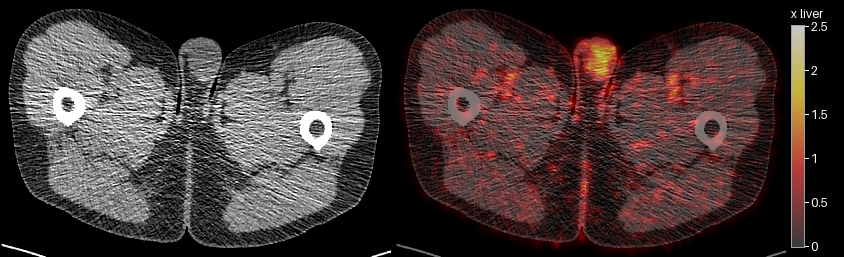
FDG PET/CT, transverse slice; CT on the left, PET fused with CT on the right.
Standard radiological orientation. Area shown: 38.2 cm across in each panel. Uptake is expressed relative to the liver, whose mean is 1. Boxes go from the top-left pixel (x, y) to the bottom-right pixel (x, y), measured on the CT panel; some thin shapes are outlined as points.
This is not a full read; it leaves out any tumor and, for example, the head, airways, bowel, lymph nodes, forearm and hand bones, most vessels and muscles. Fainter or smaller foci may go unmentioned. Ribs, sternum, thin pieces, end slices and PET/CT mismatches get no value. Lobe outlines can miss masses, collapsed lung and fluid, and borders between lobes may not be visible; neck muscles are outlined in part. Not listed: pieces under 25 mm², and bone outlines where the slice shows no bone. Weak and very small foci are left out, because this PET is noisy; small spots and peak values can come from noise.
Level of the upper thighs, below the pelvic bones.
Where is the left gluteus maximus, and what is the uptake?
At (228, 163) to (333, 229); mean uptake 0.3 times the liver's.
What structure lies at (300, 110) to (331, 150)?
Left femur, mean uptake 0.2 times the liver's.
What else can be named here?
Right gluteus maximus: (50, 147) to (146, 219); mean uptake 0.3 times the liver's
Right femur: (52, 87) to (85, 125); mean uptake 0.2 times the liver's